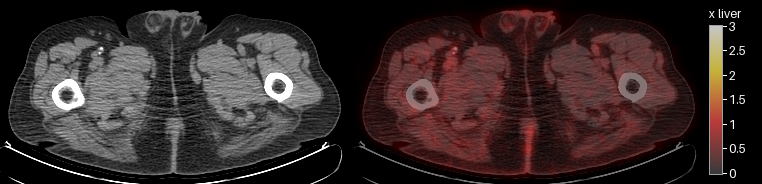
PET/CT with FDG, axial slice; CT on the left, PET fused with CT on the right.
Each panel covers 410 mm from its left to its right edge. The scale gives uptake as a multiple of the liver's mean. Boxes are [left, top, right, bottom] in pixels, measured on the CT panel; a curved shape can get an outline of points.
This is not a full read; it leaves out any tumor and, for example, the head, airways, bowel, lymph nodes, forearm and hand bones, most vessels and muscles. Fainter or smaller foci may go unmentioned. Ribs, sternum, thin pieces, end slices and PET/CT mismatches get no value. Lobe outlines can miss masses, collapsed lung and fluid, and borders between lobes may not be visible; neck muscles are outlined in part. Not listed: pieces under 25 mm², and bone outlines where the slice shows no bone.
Upper thighs.
Left gluteus maximus [225, 113, 291, 153]: mean uptake 0.4 times the liver's. The right gluteus maximus is at [53, 119, 133, 159], mean uptake 0.5 times the liver's. Left femur, [265, 72, 292, 101], mean uptake 0.1 times the liver's. The right femur is at [52, 79, 85, 110], mean uptake 0.3 times the liver's.